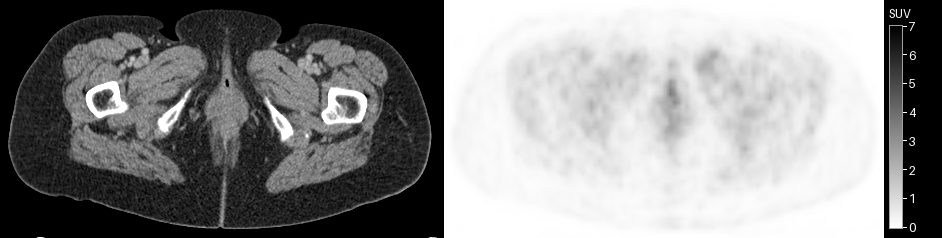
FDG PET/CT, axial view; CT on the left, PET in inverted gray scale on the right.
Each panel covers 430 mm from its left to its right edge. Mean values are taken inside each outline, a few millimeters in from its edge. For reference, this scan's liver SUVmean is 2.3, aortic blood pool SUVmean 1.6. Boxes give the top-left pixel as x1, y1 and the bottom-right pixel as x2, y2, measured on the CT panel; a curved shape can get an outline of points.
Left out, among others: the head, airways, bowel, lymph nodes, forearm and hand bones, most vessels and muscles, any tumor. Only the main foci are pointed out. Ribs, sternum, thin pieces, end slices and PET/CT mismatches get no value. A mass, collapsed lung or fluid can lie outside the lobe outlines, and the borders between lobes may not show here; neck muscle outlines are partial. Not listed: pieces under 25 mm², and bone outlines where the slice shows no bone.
The slice passes through the pelvis.
On this slice:
Left gluteus maximus: x1=271 y1=135 x2=368 y2=191; SUVmean 0.7
Right gluteus maximus: x1=74 y1=131 x2=177 y2=181; SUVmean 0.6
Left inferior pubic (ischiopubic) ramus and ischium: outline 266,97 268,102 290,123 293,129 290,138 283,141 281,139 280,131 272,121
Right inferior pubic (ischiopubic) ramus and ischium: outline 189,89 190,89 190,91 189,91 188,92 188,94 186,95 185,101 183,102 182,108 180,109 179,114 177,115 177,118 174,120 173,124 172,124 170,126 170,127 168,128 168,131 161,131 160,130 160,128 158,127 158,120 159,120 161,118 161,117 162,117 163,115 169,110 169,109 173,108 174,106 177,104 177,103 179,103 181,101 181,100 185,99 186,97 184,96 184,95 186,94 186,92 188,91
Left femur: x1=322 y1=87 x2=366 y2=123; SUVmean 0.8
Right femur: x1=86 y1=81 x2=128 y2=117; SUVmean 0.6